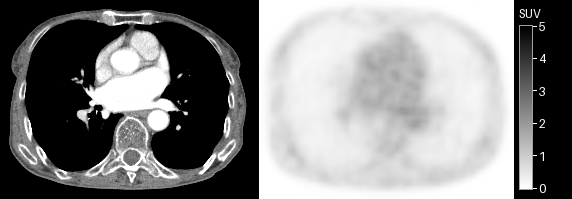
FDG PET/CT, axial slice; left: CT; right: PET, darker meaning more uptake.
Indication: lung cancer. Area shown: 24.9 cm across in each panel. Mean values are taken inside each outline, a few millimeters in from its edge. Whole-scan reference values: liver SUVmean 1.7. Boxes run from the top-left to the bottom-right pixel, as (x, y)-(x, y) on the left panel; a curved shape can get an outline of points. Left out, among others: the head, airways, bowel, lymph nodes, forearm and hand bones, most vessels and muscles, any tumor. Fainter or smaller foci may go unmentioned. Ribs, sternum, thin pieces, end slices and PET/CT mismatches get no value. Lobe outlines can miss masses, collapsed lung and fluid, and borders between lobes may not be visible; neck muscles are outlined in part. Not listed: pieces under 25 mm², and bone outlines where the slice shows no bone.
Chest.
[{"structure": "left lower lobe", "location": "(151, 77)-(227, 169)", "uptake": "SUVmean 0.4, well below the liver"}, {"structure": "right lower lobe", "location": "(28, 99)-(121, 170)", "uptake": "SUVmean 0.4, well below the liver"}, {"structure": "right middle lobe", "location": "(25, 23)-(104, 110)", "uptake": "SUVmean 0.3, well below the liver"}, {"structure": "left upper lobe", "location": "(138, 23)-(224, 98)", "uptake": "SUVmean 0.3, well below the liver"}, {"structure": "right upper lobe", "location": "(67, 20)-(126, 42)"}, {"structure": "left atrium", "location": "(102, 68)-(166, 110)", "uptake": "SUVmean 1.5, similar to the liver"}, {"structure": "right atrium", "location": "(94, 46)-(109, 76)", "uptake": "SUVmean 1.2, below the liver"}, {"structure": "aorta", "location": "(110, 50)-(138, 72) and (147, 110)-(169, 130)", "uptake": "SUVmean 1.6, similar to the liver"}, {"structure": "junction of the right ventricular outflow tract and the main pulmonary artery", "location": "(130, 33)-(157, 58)", "uptake": "SUVmean 1.4, below the liver"}, {"structure": "left deep back muscles", "location": "(136, 173)-(166, 186)"}, {"structure": "right deep back muscles", "location": "(98, 171)-(126, 186)", "uptake": "SUVmean 0.7"}, {"structure": "left scapula", "location": "(219, 142)-(234, 159)"}, {"structure": "right scapula", "location": "(19, 145)-(36, 162)"}, {"structure": "sternum", "location": "(109, 12)-(145, 24)"}, {"structure": "vertebrae (parts of two levels)", "location": "(102, 117)-(158, 176) and (127, 171)-(135, 181)", "uptake": "SUVmean 1.1"}, {"structure": "right ribs", "location": "(30, 30)-(47, 50) and (19, 82)-(26, 99) and (25, 119)-(32, 139) and (37, 146)-(46, 164) and (86, 152)-(114, 175) and (56, 170)-(69, 178)"}, {"structure": "left ribs", "location": "(208, 39)-(220, 53) and (227, 73)-(234, 84) and (228, 94)-(234, 107) and (224, 117)-(229, 136) and (148, 153)-(177, 177) and (199, 154)-(215, 173)"}]